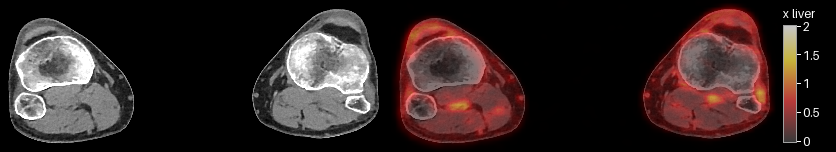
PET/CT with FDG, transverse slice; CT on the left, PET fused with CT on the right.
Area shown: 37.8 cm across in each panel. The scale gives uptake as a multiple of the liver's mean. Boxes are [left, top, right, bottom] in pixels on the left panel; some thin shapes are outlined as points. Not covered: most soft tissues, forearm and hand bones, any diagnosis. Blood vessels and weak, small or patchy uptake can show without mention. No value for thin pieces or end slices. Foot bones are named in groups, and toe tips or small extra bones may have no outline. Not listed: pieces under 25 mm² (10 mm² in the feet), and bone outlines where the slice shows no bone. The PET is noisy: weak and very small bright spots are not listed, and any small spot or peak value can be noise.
Level of the knees.
The left fibula is at [345, 93, 370, 112], about 0.2 x liver. The right fibula is at [15, 92, 46, 118], about 0.2 x liver. The left tibia is at [287, 32, 368, 94], about 0.1 x liver. The right tibia is at [16, 35, 94, 92], about 0.1 x liver.